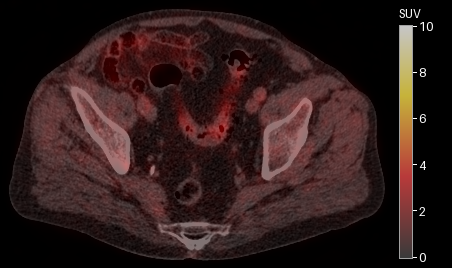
FDG PET/CT, axial slice; PET fused with CT.
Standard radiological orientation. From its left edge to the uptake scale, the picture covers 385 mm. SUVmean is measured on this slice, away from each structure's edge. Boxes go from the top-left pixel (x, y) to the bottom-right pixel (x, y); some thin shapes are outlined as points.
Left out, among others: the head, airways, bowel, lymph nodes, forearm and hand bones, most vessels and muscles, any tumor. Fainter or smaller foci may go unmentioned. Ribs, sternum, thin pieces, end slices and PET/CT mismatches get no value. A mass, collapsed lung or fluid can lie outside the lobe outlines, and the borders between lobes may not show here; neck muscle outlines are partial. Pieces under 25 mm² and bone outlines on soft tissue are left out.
Pelvic level.
Left external iliac artery: (253, 87) to (266, 99). The right external iliac artery is at (138, 95) to (148, 113). Left external iliac vein at (246, 97) to (259, 113). The right iliac vein is at (143, 103) to (156, 120). The left gluteus maximus is at (235, 175) to (365, 240), SUVmean 0.6. Right gluteus maximus (36, 164) to (156, 239): SUVmean 0.7. Left gluteus medius, (290, 112) to (362, 185), SUVmean 1.0. The right gluteus medius is at (33, 104) to (106, 179), SUVmean 1.0. The left gluteus minimus is at outline (326, 103) (333, 103) (337, 109) (325, 140) (302, 168) (290, 173) (312, 134) (321, 106), SUVmean 1.1. The right gluteus minimus is at outline (55, 92) (68, 98) (80, 122) (99, 144) (103, 159) (93, 154) (67, 128) (53, 106), SUVmean 1.0. The left iliopsoas is at (261, 77) to (329, 120), SUVmean 1.0. Right iliopsoas (70, 77) to (134, 125): SUVmean 1.0. The left ilium is at (261, 98) to (311, 179), SUVmean 1.3. Right ilium (70, 86) to (129, 174): SUVmean 1.3. Sacrum (158, 223) to (229, 248): SUVmean 0.5.